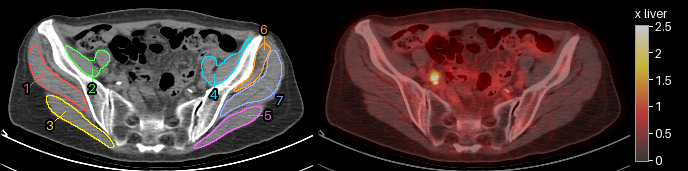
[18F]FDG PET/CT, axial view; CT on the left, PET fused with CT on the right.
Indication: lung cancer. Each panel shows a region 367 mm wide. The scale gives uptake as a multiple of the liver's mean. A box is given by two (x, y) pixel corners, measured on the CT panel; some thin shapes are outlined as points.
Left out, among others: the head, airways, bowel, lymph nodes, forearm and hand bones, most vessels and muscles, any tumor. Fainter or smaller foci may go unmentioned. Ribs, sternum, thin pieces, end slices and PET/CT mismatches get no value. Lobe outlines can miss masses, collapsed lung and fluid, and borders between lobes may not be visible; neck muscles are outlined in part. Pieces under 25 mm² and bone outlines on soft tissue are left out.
The slice passes through the pelvis.
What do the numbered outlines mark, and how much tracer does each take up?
1: right gluteus medius, mean uptake 0.3 times the liver's
2: right iliopsoas, mean uptake 0.3 times the liver's
3: right gluteus maximus, mean uptake 0.3 times the liver's
4: left iliopsoas, mean uptake 0.3 times the liver's
5: left gluteus maximus, mean uptake 0.3 times the liver's
6: left gluteus minimus, mean uptake 0.3 times the liver's
7: left gluteus medius, mean uptake 0.3 times the liver's
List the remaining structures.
Left iliac artery: (200, 71)-(203, 77)
Right iliac artery: (102, 69)-(107, 75)
Left iliac vein: (197, 78)-(205, 88)
Right iliac vein: (107, 73)-(115, 80)
Right gluteus minimus: outline (41, 37) (45, 38) (55, 61) (75, 82) (60, 75) (48, 65)
Left ilium: outline (257, 36) (261, 39) (254, 54) (250, 74) (226, 94) (212, 124) (192, 140) (201, 98) (235, 71) (248, 46); mean uptake 0.5 times the liver's
Right ilium: outline (47, 20) (51, 21) (52, 29) (70, 60) (84, 74) (109, 91) (108, 107) (111, 115) (106, 130) (95, 120) (79, 81) (56, 63) (50, 42) (38, 31) (39, 25); mean uptake 0.6 times the liver's
Sacrum: (110, 91)-(198, 151); mean uptake 0.3 times the liver's
Further areas of uptake in the abdomen or pelvis: (114, 74)-(119, 80); peak over 2.5 x liver, where the scale ends.